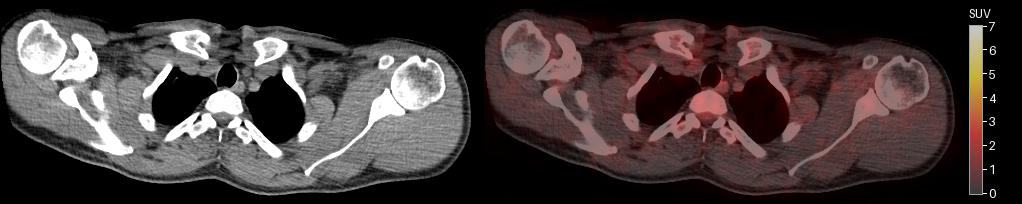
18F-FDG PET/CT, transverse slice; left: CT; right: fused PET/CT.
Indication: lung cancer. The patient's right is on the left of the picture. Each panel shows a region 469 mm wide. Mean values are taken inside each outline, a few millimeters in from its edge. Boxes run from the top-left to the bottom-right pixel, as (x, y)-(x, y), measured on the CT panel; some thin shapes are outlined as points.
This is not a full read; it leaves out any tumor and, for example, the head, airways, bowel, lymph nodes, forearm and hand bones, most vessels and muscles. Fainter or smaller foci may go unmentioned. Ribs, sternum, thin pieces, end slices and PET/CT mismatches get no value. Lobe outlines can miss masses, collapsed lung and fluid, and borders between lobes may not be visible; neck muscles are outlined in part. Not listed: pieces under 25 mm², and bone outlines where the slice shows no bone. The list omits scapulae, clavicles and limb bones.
The slice passes through the thoracic inlet.
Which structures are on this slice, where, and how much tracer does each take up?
The left upper lobe is at (248, 77)-(302, 141), SUVmean about 0.4. Right upper lobe, (154, 70)-(214, 123), SUVmean about 0.4. The left deep back muscles are at (223, 134)-(253, 164), SUVmean about 0.5. Right deep back muscles, (183, 131)-(214, 160), SUVmean about 0.4. Vertebrae (parts of two levels), (206, 90)-(241, 114) and (189, 115)-(214, 137) and (229, 118)-(240, 126) and (236, 129)-(251, 143), SUVmean about 1.6. Right ribs: (143, 65)-(170, 98) and (140, 114)-(154, 130) and (167, 114)-(197, 140). Left ribs: (283, 68)-(305, 103) and outline (245, 121) (252, 124) (274, 145) (279, 151) (279, 155) (272, 155) (261, 147) (253, 138) and (298, 124)-(314, 141).